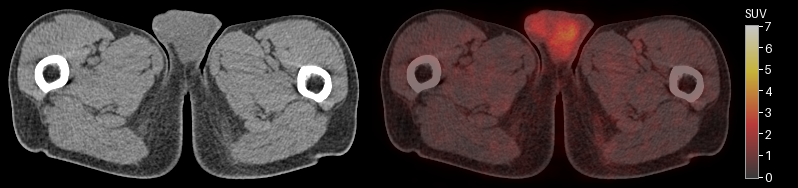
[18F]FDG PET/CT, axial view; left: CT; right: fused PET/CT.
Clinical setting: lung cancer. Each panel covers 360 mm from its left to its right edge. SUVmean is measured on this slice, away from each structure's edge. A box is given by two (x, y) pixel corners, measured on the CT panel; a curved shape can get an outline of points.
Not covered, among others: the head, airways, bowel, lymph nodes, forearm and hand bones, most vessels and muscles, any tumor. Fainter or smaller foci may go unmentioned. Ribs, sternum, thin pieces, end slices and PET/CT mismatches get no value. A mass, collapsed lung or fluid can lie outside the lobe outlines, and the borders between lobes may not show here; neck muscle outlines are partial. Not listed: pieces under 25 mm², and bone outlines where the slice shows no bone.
Upper thighs.
The left gluteus maximus is at (239, 105)-(323, 158), SUVmean 0.5. Right gluteus maximus (45, 99)-(141, 160): SUVmean 0.5. The left femur is at (297, 65)-(331, 101), SUVmean 0.5. Right femur, (35, 54)-(68, 91), SUVmean 0.4.